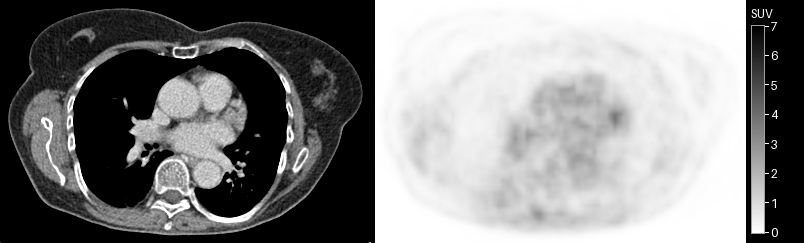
18F-FDG PET/CT, transverse slice; left: CT; right: PET, darker meaning more uptake.
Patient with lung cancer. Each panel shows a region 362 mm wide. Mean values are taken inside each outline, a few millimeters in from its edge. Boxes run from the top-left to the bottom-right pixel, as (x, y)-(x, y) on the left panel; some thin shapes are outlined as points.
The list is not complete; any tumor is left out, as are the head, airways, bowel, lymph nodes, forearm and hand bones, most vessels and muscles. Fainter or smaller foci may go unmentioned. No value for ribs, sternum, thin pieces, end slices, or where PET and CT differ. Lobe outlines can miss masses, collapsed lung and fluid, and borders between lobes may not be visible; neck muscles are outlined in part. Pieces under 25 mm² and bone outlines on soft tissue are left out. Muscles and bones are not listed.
The slice passes through the chest.
Lower lobe of the left lung (196, 161)-(275, 217) and (228, 156)-(238, 163): mean SUV 0.8. Lower lobe of the right lung (79, 148)-(149, 204) and (157, 151)-(170, 165) and (140, 179)-(149, 192): mean SUV 0.7. Middle lobe of the right lung at (99, 114)-(134, 147). Upper lobe of the left lung, (194, 48)-(286, 169), mean SUV 0.6. The upper lobe of the right lung is at (73, 50)-(193, 155), mean SUV 0.4. Left atrium (173, 124)-(226, 153): mean SUV 1.9. Aorta (158, 79)-(198, 117) and (193, 161)-(220, 189): mean SUV 1.9. Pulmonary trunk, (199, 74)-(230, 109), mean SUV 2.1.